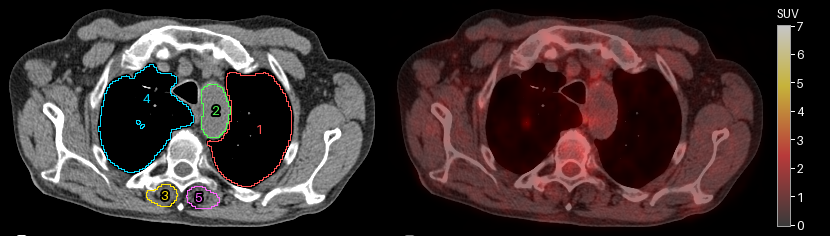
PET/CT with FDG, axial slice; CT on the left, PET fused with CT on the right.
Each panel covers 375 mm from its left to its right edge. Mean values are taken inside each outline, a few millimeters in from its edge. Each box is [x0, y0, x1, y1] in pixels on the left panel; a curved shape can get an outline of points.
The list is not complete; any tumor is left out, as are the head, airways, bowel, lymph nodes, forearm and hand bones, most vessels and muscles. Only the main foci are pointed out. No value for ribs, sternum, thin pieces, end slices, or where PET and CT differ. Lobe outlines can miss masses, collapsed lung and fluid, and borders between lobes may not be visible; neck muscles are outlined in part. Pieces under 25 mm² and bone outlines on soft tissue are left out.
Thoracic level.
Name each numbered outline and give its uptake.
1: left upper lobe, SUVmean 0.5
2: aorta, SUVmean 1.3
3: right deep back muscles, SUVmean 1.1
4: right upper lobe, SUVmean 0.6
5: left deep back muscles, SUVmean 0.8
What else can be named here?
Left clavicle: [212, 55, 219, 61]
Right clavicle: [155, 46, 169, 58]
Left scapula: outline 336,128 340,135 330,143 326,159 312,180 313,190 324,197 309,203 303,192 286,189 311,175 324,156 324,133 and [262, 188, 280, 203]; SUVmean 1.0
Right scapula: outline 48,101 63,113 64,145 94,168 70,156 62,162 56,181 42,175 57,162 56,129 43,111; SUVmean 1.0
Sternum: [160, 26, 221, 52]
Vertebra: [146, 132, 216, 189]; SUVmean 1.8
Right ribs: [123, 43, 141, 69] and [90, 70, 106, 108] and [94, 146, 106, 169] and outline 163,156 163,163 158,164 150,172 144,185 140,187 127,185 130,178
Left ribs: [269, 55, 288, 89] and [239, 58, 256, 72] and [284, 144, 296, 163] and [200, 155, 210, 169] and [231, 184, 259, 200]